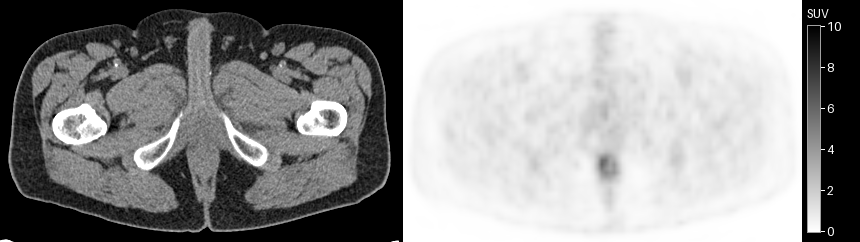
FDG PET/CT, transverse slice; CT on the left, PET in inverted gray scale on the right.
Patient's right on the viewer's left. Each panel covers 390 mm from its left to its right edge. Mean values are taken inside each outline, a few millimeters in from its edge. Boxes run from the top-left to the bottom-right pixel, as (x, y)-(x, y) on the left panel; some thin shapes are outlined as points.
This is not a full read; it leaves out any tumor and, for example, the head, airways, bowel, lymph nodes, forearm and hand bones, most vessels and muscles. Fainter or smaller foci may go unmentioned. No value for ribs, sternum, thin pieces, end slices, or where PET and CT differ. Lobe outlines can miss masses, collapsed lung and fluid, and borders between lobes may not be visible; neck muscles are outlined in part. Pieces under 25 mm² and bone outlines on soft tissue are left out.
Pelvis.
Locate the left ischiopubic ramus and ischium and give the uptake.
Outline (221, 114) (226, 115) (236, 131) (266, 149) (266, 160) (261, 165) (253, 165) (236, 151); mean SUV 1.1.
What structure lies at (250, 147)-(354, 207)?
Left gluteus maximus, mean SUV 0.8.
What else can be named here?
Right femur: (52, 104)-(105, 146); mean SUV 1.0
Right gluteus maximus: (47, 149)-(174, 210); mean SUV 0.8
Right ischiopubic ramus and ischium: outline (181, 114) (169, 150) (154, 166) (141, 168) (136, 163) (135, 152) (139, 147) (164, 137); mean SUV 1.1
Right iliopsoas muscle: (87, 92)-(100, 105)
Left femur: (297, 100)-(346, 136); mean SUV 1.1
Further areas of uptake in the abdomen or pelvis: (196, 156)-(206, 175); SUV up to 5.9 here.